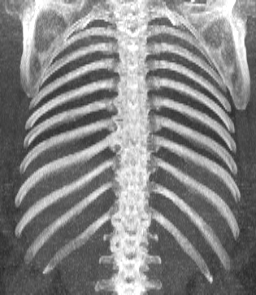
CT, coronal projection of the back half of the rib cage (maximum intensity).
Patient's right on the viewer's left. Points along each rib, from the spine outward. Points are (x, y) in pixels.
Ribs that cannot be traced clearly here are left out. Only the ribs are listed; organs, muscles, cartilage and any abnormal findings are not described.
Right 1st rib: (99, 8) (82, 26)
Right 2nd rib: (101, 18)
Right 3rd rib: (103, 31) (82, 35) (62, 47)
Right 4th rib: (103, 47) (82, 52) (61, 62)
Right 5th rib: (103, 63) (82, 70) (61, 81)
Right 6th rib: (103, 84) (82, 91) (61, 99)
Right 7th rib: (103, 104) (82, 110) (62, 117)
Right 8th rib: (104, 123) (83, 132) (62, 140)
Right 9th rib: (104, 143) (83, 156) (62, 164)
Right 10th rib: (104, 165) (83, 182) (61, 193)
Right 11th rib: (103, 188) (81, 205) (60, 222)
Right 12th rib: (102, 220) (81, 239) (59, 255)
Left 3rd rib: (161, 29) (182, 35) (202, 51)
Left 4th rib: (162, 47) (182, 52) (203, 65)
Left 5th rib: (161, 64) (182, 69) (203, 82)
Left 6th rib: (161, 81) (182, 89) (203, 99)
Left 7th rib: (161, 102) (183, 108) (204, 119)
Left 8th rib: (162, 121) (183, 131) (204, 141)
Left 9th rib: (162, 142) (183, 152) (204, 164)
Left 10th rib: (162, 163) (183, 178) (203, 191)
Left 11th rib: (162, 190) (182, 204) (202, 226)
Left 12th rib: (160, 219) (181, 239) (201, 264)